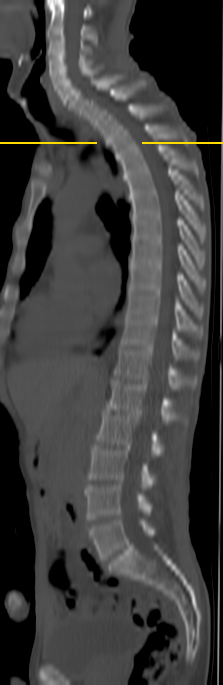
Sagittal CT along the spine; the yellow line, broken over the vertebra, marks the level of the next picture.
Level: T3.
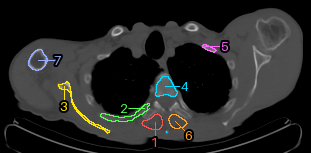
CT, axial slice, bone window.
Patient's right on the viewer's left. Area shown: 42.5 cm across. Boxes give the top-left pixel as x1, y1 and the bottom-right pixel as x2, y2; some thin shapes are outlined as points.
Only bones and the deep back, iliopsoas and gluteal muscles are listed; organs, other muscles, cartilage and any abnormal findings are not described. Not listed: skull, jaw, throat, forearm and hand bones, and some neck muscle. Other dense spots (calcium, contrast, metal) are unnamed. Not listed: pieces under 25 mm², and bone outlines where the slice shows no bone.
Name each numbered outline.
1: right deep back muscles
2: right 4th rib
3: right scapula
4: T3 vertebra
5: left 1st rib
6: left deep back muscles
7: right humerus
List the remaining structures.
Part of T4: x1=170 y1=102 x2=189 y2=118 and x1=143 y1=101 x2=163 y2=119
Left 2nd rib: x1=227 y1=61 x2=234 y2=69
Left 3rd rib: x1=232 y1=78 x2=237 y2=88
Left 4th rib: x1=224 y1=99 x2=234 y2=111 and x1=177 y1=95 x2=186 y2=109
Right 1st rib: x1=97 y1=53 x2=108 y2=59
Right 2nd rib: x1=84 y1=74 x2=90 y2=83
Right 3rd rib: x1=86 y1=94 x2=93 y2=105
Left clavicle: x1=185 y1=23 x2=197 y2=31
Right clavicle: x1=111 y1=27 x2=123 y2=35
Left humerus: x1=256 y1=17 x2=289 y2=52
Left scapula: outline 253,45 268,53 270,59 258,70 256,85 248,103 227,124 224,124 224,121 231,116 232,110 243,105 248,92 254,85